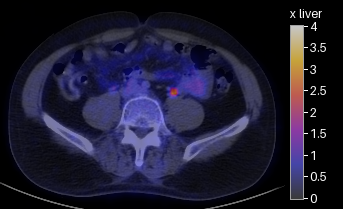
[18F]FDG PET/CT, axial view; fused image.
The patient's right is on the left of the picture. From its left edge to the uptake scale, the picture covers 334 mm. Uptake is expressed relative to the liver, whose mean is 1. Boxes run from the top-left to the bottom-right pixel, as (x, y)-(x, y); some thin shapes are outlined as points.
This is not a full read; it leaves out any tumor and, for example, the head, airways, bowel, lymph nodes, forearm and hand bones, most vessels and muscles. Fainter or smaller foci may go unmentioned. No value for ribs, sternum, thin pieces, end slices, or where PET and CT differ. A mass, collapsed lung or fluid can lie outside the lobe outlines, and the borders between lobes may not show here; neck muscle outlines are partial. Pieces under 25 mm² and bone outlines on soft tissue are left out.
Lower abdomen, at the iliac crests.
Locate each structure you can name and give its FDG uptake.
Left common iliac artery at (142, 80)-(149, 88). The right common iliac artery is at (128, 79)-(136, 87). The left common iliac vein is at (132, 86)-(145, 93). Right common iliac vein at (120, 87)-(131, 97). Left deep back muscles (145, 146)-(180, 178): mean uptake 0.4 times the liver's. Right deep back muscles (96, 141)-(133, 175): mean uptake 0.4 times the liver's. Left gluteus medius: (200, 139)-(234, 159). Right gluteus medius: (51, 135)-(76, 151). Left psoas, (166, 96)-(200, 129), mean uptake 0.3 times the liver's. Right psoas, (85, 92)-(119, 128), mean uptake 0.4 times the liver's. Left ilium outline (242, 118) (246, 118) (247, 123) (239, 132) (209, 144) (188, 160) (183, 157) (190, 144) (220, 133): mean uptake 0.5 times the liver's. The right ilium is at outline (43, 115) (81, 136) (91, 147) (86, 152) (71, 143) (49, 127). Vertebra (116, 97)-(170, 165): mean uptake 0.7 times the liver's.
Further areas of uptake in the abdomen or pelvis: (171, 89)-(176, 94); peak uptake 2.8 times the liver's mean.